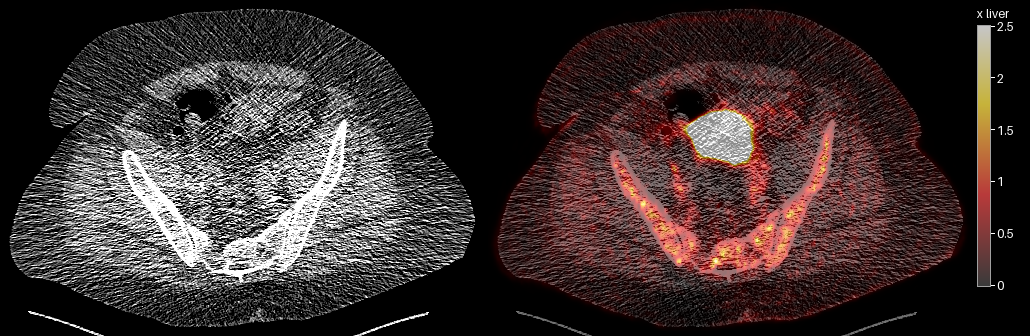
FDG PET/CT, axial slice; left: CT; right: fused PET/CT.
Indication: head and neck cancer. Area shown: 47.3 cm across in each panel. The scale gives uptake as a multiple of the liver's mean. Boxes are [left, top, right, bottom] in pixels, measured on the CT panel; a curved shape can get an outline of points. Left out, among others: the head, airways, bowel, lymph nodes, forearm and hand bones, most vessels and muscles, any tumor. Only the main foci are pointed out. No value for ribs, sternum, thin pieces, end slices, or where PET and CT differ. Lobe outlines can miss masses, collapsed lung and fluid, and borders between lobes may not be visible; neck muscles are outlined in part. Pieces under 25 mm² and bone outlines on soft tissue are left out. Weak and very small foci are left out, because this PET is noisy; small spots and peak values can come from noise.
The slice passes through the pelvis.
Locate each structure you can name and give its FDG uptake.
Left iliac artery: [272, 163, 280, 173]. The right iliac artery is at [182, 174, 192, 185]. Left iliac vein: [259, 170, 278, 188]. Right iliac vein at [188, 183, 198, 194]. Left gluteus maximus [301, 218, 397, 274]: mean uptake 0.3 times the liver's. The right gluteus maximus is at [67, 221, 197, 285], mean uptake 0.3 times the liver's. The left gluteus medius is at [319, 138, 394, 233], mean uptake 0.3 times the liver's. Right gluteus medius outline 90,154 97,158 107,193 131,220 150,227 160,234 160,239 151,239 130,223 94,225 71,214 67,200 71,167 77,157: mean uptake 0.3 times the liver's. The left gluteus minimus is at [335, 129, 365, 194], mean uptake 0.2 times the liver's. Right gluteus minimus, outline 105,147 117,154 124,180 149,217 125,205 113,193 102,160 101,152, mean uptake 0.2 times the liver's. The left iliopsoas is at [282, 118, 340, 194], mean uptake 0.2 times the liver's. Right iliopsoas [121, 130, 181, 196]: mean uptake 0.2 times the liver's. The left ilium is at outline 342,120 346,120 346,132 338,180 320,204 299,255 287,269 281,270 279,262 293,207 321,175, mean uptake 1.0 times the liver's. The right ilium is at outline 125,149 137,156 145,172 177,208 192,241 193,264 189,265 180,258 151,212 134,193 122,162, mean uptake 0.9 times the liver's. The sacrum is at [187, 211, 291, 280], mean uptake 1.0 times the liver's.
There is also increased uptake at [198, 110, 264, 164] (peak above 2.5 times the liver's mean, the top of the scale).